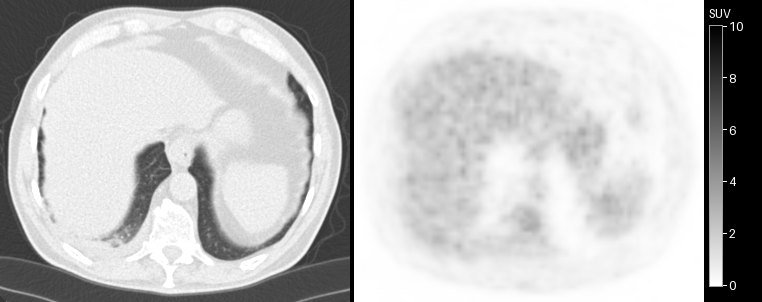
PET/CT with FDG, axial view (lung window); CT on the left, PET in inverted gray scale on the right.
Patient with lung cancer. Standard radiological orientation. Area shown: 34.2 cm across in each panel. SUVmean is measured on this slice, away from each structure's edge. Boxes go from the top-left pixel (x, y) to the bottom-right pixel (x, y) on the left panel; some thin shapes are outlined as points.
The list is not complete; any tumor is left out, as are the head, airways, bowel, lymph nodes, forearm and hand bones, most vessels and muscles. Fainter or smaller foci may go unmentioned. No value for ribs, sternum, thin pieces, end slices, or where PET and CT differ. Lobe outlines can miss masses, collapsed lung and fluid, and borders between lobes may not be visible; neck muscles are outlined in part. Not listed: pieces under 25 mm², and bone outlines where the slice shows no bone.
Level of the lung bases and upper abdomen.
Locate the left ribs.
At (307, 86) to (317, 105) and (315, 133) to (320, 154) and (304, 187) to (314, 212) and (193, 244) to (212, 265) and (241, 255) to (266, 268).
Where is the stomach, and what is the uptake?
At (202, 109) to (251, 154); SUVmean 2.1, similar to the liver.
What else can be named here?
Inferior vena cava: (138, 129) to (160, 143)
Left upper lobe: (289, 73) to (312, 114)
Left deep back muscles: (176, 267) to (231, 283); SUVmean 0.6
Right lower lobe: outline (156, 142) (163, 142) (171, 172) (155, 187) (138, 231) (126, 243) (115, 234) (115, 238) (101, 240) (117, 229) (127, 215) (136, 189) (136, 159) (142, 150) and (38, 129) to (43, 186) and (111, 241) to (118, 247); SUVmean 0.4, well below the liver
Spleen: (222, 164) to (288, 232); SUVmean 1.6, below the liver
Right deep back muscles: (110, 263) to (163, 282); SUVmean 0.6
Vertebrae (parts of two levels): (150, 201) to (195, 263) and (162, 264) to (175, 286); SUVmean 2.1
Liver: (42, 44) to (221, 234); SUVmean 2.0
Aorta: (170, 172) to (195, 200); SUVmean 1.4, below the liver
Left lower lobe: outline (198, 147) (203, 149) (207, 165) (212, 170) (211, 203) (218, 226) (239, 246) (258, 246) (280, 232) (298, 211) (309, 178) (303, 205) (280, 240) (234, 260) (215, 257) (202, 248) (198, 232) (198, 187) (188, 171) and (305, 115) to (314, 171); SUVmean 0.2, well below the liver
Right ribs: (38, 73) to (49, 95) and (31, 127) to (37, 149) and (31, 179) to (40, 203) and (62, 243) to (90, 263) and (127, 243) to (150, 260)